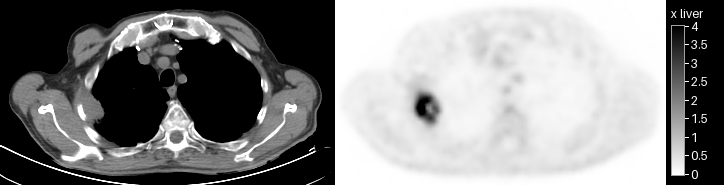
FDG PET/CT, transverse slice; left: CT; right: PET, darker meaning more uptake.
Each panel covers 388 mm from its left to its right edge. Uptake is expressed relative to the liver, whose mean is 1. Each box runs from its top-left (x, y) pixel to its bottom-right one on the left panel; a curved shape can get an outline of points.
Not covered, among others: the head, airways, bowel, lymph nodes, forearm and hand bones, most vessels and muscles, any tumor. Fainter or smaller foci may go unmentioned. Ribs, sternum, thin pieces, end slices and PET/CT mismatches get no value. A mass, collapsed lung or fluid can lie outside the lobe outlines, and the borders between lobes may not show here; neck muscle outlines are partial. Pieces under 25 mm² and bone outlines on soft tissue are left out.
Chest.
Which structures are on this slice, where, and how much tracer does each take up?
The left lower lobe is at (198, 129) to (240, 141). Left upper lobe (177, 41) to (261, 132): mean uptake 0.2 times the liver's. Right upper lobe (93, 48) to (167, 146): mean uptake 0.2 times the liver's. Left deep back muscles (180, 149) to (201, 162): mean uptake 0.4 times the liver's. Right deep back muscles at (148, 149) to (171, 162). Left scapula: outline (287, 103) (294, 104) (295, 110) (285, 113) (284, 121) (276, 132) (252, 149) (251, 159) (236, 160) (234, 158) (236, 153) (247, 151) (261, 142) (282, 122) (284, 107). The right scapula is at outline (48, 104) (52, 106) (56, 121) (65, 133) (82, 144) (96, 145) (102, 157) (92, 152) (74, 160) (63, 159) (62, 155) (73, 154) (78, 146) (57, 127) (50, 112) (39, 112) (40, 106). The sternum is at (137, 13) to (193, 39). Vertebrae (parts of two levels), (163, 104) to (188, 129) and outline (182, 129) (191, 139) (201, 144) (204, 150) (186, 146) (161, 147) (152, 152) (148, 151) (149, 146) (160, 141) (167, 130) (170, 130) (168, 136) (170, 142) (179, 144) (184, 137) and (173, 148) to (179, 156), mean uptake 0.8 times the liver's. The right ribs are at (108, 37) to (121, 57) and (85, 69) to (97, 88) and (79, 106) to (84, 119) and outline (161, 126) (163, 132) (158, 139) (144, 145) (139, 151) (119, 156) (115, 154) (121, 148) (131, 148) (137, 144) (147, 142) (158, 134) and (87, 128) to (98, 142). Left ribs at (210, 28) to (219, 43) and (233, 44) to (250, 59) and (261, 80) to (266, 92) and (257, 108) to (265, 123) and (189, 123) to (199, 138) and (219, 141) to (245, 150).
There is a focus of increased uptake in the chest, right of the midline, next to the right upper lobe (peak over 4 x liver, where the scale ends), at (79, 90) to (105, 125).